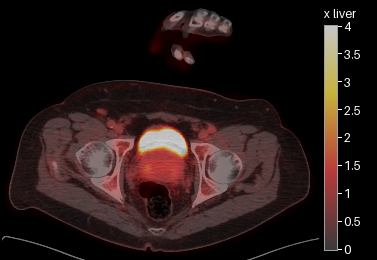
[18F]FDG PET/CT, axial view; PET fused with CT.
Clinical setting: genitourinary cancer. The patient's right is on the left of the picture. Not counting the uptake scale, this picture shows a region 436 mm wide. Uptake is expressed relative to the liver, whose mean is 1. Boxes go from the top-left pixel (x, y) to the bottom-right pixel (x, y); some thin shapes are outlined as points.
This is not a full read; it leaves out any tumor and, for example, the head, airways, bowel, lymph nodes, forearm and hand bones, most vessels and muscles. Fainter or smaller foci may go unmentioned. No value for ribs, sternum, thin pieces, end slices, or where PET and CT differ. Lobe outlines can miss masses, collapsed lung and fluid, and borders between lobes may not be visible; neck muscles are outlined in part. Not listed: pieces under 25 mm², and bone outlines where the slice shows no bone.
The slice passes through the pelvis.
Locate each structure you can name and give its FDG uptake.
Urinary bladder (139, 125) to (185, 158): peak over 4 x liver, where the scale ends. The left external iliac or femoral artery is at (208, 125) to (215, 133). Right external iliac or femoral artery: (107, 120) to (114, 127). Left external iliac or femoral vein at (198, 129) to (207, 139). The right external iliac or femoral vein is at (114, 124) to (123, 133). Left gluteus maximus, outline (271, 185) (275, 187) (275, 194) (269, 202) (263, 205) (186, 235) (176, 236) (172, 233) (179, 223) (200, 211) (214, 208) (231, 199) (246, 196), mean uptake 0.2 times the liver's. The right gluteus maximus is at outline (45, 174) (59, 182) (79, 188) (100, 202) (123, 211) (137, 222) (140, 232) (134, 235) (45, 193) (40, 187) (40, 179), mean uptake 0.2 times the liver's. The left gluteus medius is at (245, 150) to (273, 191), mean uptake 0.3 times the liver's. The right gluteus medius is at (45, 137) to (59, 171), mean uptake 0.3 times the liver's. Left gluteus minimus, (239, 142) to (256, 184), mean uptake 0.3 times the liver's. Right gluteus minimus at (59, 152) to (65, 165). Left iliopsoas (208, 127) to (241, 146): mean uptake 0.4 times the liver's. Right iliopsoas, (83, 119) to (107, 136), mean uptake 0.3 times the liver's. The left hip bone around the acetabulum is at (191, 142) to (228, 206), mean uptake 0.7 times the liver's. The right hip bone around the acetabulum is at outline (112, 139) (133, 139) (133, 145) (125, 152) (119, 166) (118, 187) (122, 196) (120, 202) (91, 180) (92, 175) (105, 173) (111, 165) (112, 169) (114, 167) (115, 155) (113, 158) (112, 152) (105, 145) (106, 141), mean uptake 0.7 times the liver's. Coccyx or lowest sacrum at (150, 228) to (163, 233). Left femur, (208, 150) to (242, 183), mean uptake 0.2 times the liver's. Right femur, (75, 141) to (113, 176) and (52, 161) to (57, 172), mean uptake 0.2 times the liver's.